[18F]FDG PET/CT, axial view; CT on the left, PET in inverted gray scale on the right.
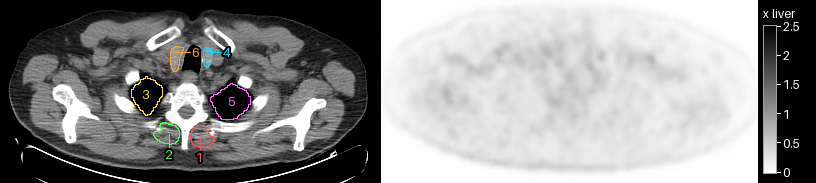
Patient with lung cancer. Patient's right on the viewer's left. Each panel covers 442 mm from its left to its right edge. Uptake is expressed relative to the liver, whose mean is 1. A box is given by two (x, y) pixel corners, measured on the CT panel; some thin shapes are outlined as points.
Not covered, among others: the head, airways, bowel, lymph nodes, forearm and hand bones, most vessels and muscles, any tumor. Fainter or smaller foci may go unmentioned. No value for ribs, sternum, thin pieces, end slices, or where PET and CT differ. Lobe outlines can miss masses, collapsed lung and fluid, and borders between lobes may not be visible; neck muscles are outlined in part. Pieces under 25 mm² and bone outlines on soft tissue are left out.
Lower neck and top of the chest.
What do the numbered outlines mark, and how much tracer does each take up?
1: left paraspinal muscles, about 0.3 x liver
2: right paraspinal muscles, about 0.3 x liver
3: upper lobe of the right lung
4: left lobe of the thyroid
5: upper lobe of the left lung, about 0.3 x liver
6: right lobe of the thyroid
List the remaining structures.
Left clavicle: (207, 29)-(234, 53); about 0.2 x liver
Right clavicle: (146, 27)-(178, 49); about 0.3 x liver
Left scapula: outline (313, 97) (323, 99) (325, 105) (312, 112) (302, 149) (294, 147) (297, 133) (292, 125) (283, 124) (266, 129) (293, 116); about 0.3 x liver
Right scapula: (52, 84)-(95, 142); about 0.5 x liver
Vertebrae (parts of three levels): (177, 84)-(196, 91) and outline (179, 92) (196, 92) (201, 109) (206, 115) (188, 130) (184, 149) (181, 147) (181, 128) (166, 116) (174, 96) and (207, 126)-(212, 134); about 0.5 x liver
Right ribs: (126, 72)-(138, 84) and (165, 94)-(170, 101) and (116, 96)-(135, 112)
Left ribs: (238, 77)-(250, 88) and (252, 97)-(266, 110) and (220, 123)-(248, 131)